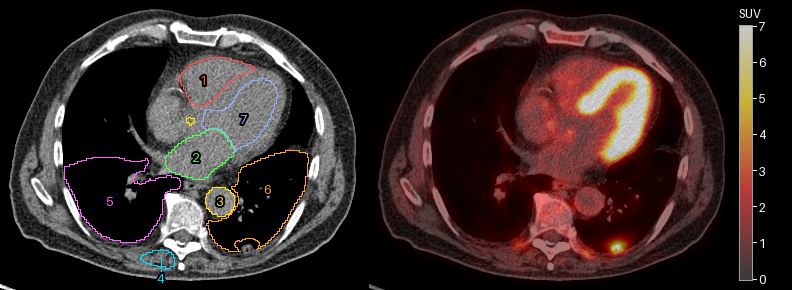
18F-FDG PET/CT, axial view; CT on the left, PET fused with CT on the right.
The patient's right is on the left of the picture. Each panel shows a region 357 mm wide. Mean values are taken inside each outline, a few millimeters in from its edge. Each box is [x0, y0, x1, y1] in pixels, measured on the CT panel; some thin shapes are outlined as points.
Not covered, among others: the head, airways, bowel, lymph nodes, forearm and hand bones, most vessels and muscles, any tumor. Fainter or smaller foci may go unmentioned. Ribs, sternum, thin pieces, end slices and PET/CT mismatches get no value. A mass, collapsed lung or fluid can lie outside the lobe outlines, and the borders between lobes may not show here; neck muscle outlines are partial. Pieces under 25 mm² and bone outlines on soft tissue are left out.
Chest.
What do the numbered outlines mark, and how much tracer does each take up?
1: right ventricle, SUVmean 2.0
2: left atrium, SUVmean 1.3
3: aorta, SUVmean 1.5
4: right deep back muscles, SUVmean 1.0
5: right lower lobe, SUVmean 0.5
6: left lower lobe, SUVmean 0.6
7: left ventricle, SUVmean 4.4
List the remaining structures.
Right middle lobe: [63, 47, 165, 165]; SUVmean 0.4
Left upper lobe: [268, 83, 311, 154]; SUVmean 0.3
Myocardium: outline 254,70 268,70 281,78 285,87 285,105 268,145 253,156 240,159 235,152 253,143 268,125 277,103 277,87 270,79 258,77 241,86 225,108 206,106 231,81; above SUV 7, the top of the scale
Right atrium: [146, 83, 184, 140]; SUVmean 1.4
Left deep back muscles: [186, 254, 222, 271]; SUVmean 0.8
Right scapula: [32, 179, 51, 204]
Sternum: [175, 24, 219, 45]
Vertebrae (parts of two levels): [165, 197, 202, 236] and [165, 240, 199, 259] and [178, 263, 184, 269]; SUVmean 1.9
Right ribs: [81, 43, 112, 66] and [55, 106, 63, 128] and [55, 143, 62, 166] and [64, 189, 90, 236] and [160, 227, 165, 240]
Left ribs: [277, 53, 304, 82] and [315, 109, 322, 134] and [309, 157, 317, 179] and [277, 203, 302, 243] and [200, 230, 206, 246]
There is a focus of increased uptake in the left lung field, in or next to the left lower lobe (peak above SUV 7, the top of the scale), at [237, 238, 259, 254]. Focal uptake in the chest, left of the midline, next to the left lower lobe and the left deep back muscles, at [211, 248, 223, 256]: peak SUV 3.7 in this picture.